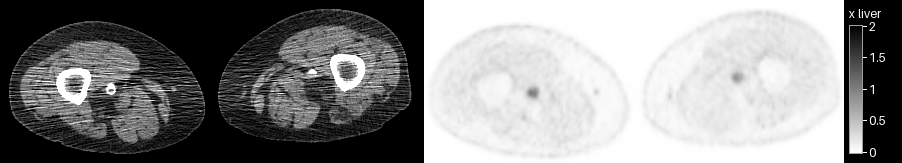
FDG PET/CT, axial slice; CT on the left, PET in inverted gray scale on the right.
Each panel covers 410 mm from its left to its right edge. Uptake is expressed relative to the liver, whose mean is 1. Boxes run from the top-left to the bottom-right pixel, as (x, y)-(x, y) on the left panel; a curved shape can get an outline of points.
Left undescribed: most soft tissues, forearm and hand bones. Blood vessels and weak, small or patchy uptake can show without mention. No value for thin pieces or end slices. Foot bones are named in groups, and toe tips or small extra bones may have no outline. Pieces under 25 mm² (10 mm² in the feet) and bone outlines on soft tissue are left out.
The slice passes through the thighs.
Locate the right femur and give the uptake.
At (56, 68)-(90, 104); mean uptake 0.1 times the liver's.
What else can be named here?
Left femur: (330, 54)-(365, 91); mean uptake 0.1 times the liver's